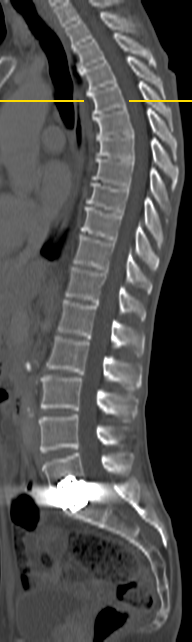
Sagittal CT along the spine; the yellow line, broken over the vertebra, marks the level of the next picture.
The line crosses the T5 vertebral body.
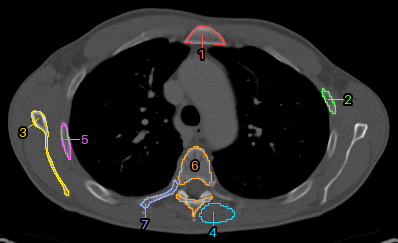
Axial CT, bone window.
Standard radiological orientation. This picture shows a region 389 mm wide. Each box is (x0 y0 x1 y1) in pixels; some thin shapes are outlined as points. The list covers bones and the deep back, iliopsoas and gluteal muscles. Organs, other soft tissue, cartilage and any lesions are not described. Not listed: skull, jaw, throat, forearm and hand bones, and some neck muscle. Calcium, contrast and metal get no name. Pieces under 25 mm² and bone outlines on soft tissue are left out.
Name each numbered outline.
1: sternum
2: left 3rd rib
3: right scapula
4: left deep back muscles
5: right 4th rib
6: T5 vertebra
7: right 6th rib
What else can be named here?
Part of T6: (201 191 211 196) and (178 189 187 196)
Left 2nd rib: (268 49 300 71)
Left 4th rib: (327 131 335 158)
Left 5th rib: (282 180 311 202)
Left 6th rib: (211 180 230 199)
Right 2nd rib: (113 32 147 55)
Right 3rd rib: (67 69 84 98)
Right 5th rib: (85 182 117 202)
Left scapula: outline 359,122 367,125 366,132 352,145 345,164 328,187 323,201 324,188 340,169 352,140 354,126
Right deep back muscles: (155 202 189 222)